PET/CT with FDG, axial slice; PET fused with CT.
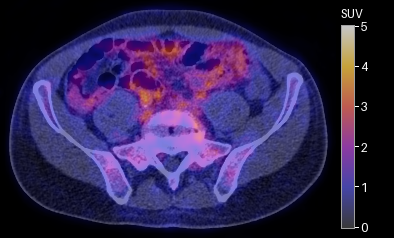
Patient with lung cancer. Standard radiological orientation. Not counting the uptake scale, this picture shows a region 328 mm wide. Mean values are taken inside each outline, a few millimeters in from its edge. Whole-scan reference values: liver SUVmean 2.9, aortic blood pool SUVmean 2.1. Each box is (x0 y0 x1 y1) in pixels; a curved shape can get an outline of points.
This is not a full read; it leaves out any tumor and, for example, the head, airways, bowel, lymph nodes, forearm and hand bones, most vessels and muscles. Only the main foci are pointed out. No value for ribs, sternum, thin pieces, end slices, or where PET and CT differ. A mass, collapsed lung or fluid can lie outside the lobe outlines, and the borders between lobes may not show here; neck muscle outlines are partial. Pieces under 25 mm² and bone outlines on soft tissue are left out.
Pelvis.
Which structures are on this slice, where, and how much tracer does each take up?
Left paraspinal muscles, (179 175 212 208), mean SUV 0.7. The right paraspinal muscles are at (133 175 167 208), mean SUV 0.7. Left gluteus medius, outline 302,96 306,98 309,115 298,148 275,171 243,183 242,172 251,156 284,128, mean SUV 0.5. Right gluteus medius, outline 33,107 56,135 99,170 102,176 99,185 62,171 42,154 31,135 30,110, mean SUV 0.5. Left iliopsoas muscle (202 87 284 141): mean SUV 0.8. The right psoas muscle is at (94 92 138 138), mean SUV 0.9. The right iliacus muscle is at outline 54,99 59,99 71,115 84,122 104,141 104,146 91,146 66,128 54,108, mean SUV 0.8. Left iliac bone, outline 291,72 301,75 303,81 289,117 247,155 229,197 224,201 217,200 214,186 223,162 234,149 249,144 273,126 284,108 287,76, mean SUV 1.3. Right iliac bone, outline 39,79 50,82 53,112 62,128 86,147 109,152 118,162 130,187 126,203 117,203 108,194 107,182 96,162 48,123 34,94 33,87, mean SUV 1.4. Sacrum, (113 132 230 189), mean SUV 1.6. The vertebra is at (153 112 192 124).